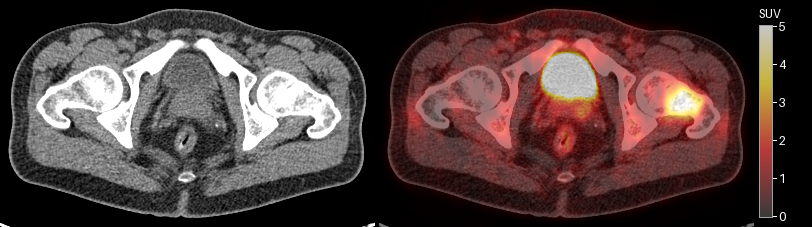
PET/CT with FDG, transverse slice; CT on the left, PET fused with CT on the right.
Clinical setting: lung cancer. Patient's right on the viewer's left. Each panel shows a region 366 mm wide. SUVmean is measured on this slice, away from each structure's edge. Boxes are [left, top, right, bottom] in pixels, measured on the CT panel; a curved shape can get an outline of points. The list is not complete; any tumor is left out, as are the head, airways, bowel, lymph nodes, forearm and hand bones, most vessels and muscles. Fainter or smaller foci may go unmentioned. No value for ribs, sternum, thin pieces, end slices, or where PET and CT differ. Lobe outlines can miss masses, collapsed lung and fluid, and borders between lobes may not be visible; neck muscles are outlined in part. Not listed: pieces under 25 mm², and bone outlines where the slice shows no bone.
Pelvis.
[{"structure": "urinary bladder", "location": "[162, 53, 218, 98]", "uptake": "peak above SUV 5, the top of the scale"}, {"structure": "left femoral artery", "location": "[256, 43, 265, 52]"}, {"structure": "right femoral artery", "location": "[118, 40, 126, 48]"}, {"structure": "left femoral vein", "location": "[247, 47, 257, 56]"}, {"structure": "right femoral vein", "location": "[126, 41, 134, 49]"}, {"structure": "left gluteus maximus", "location": "[207, 137, 345, 194]", "uptake": "SUVmean 0.7"}, {"structure": "right gluteus maximus", "location": "[30, 127, 159, 191]", "uptake": "SUVmean 0.6"}, {"structure": "left iliopsoas", "location": "[264, 46, 308, 80]", "uptake": "SUVmean 0.8"}, {"structure": "right iliopsoas", "location": "[84, 40, 119, 60]", "uptake": "SUVmean 0.8"}, {"structure": "left acetabulum, ischium and pubic bone", "location": "outline 203,38 254,75 254,83 248,92 249,102 260,109 262,106 277,117 277,125 252,148 243,148 246,124 240,100 240,80 232,71 226,76 221,74 206,53 196,48 196,41", "uptake": "SUVmean 1.5"}, {"structure": "right acetabulum, superior pubic ramus and ischium", "location": "outline 172,40 180,40 185,45 178,48 159,71 147,72 140,78 139,94 129,121 131,146 124,146 104,128 98,117 104,110 129,99 130,86 124,69", "uptake": "SUVmean 1.3"}, {"structure": "coccyx or lowest sacrum", "location": "[180, 172, 194, 180]"}, {"structure": "left femur", "location": "[256, 70, 340, 137]", "uptake": "SUVmean 1.3 away from the focus"}, {"structure": "right femur", "location": "[37, 65, 122, 127]", "uptake": "SUVmean 0.7"}]
Focal uptake in the left femur, at [290, 90, 317, 112]: peak above SUV 5, the top of the scale.